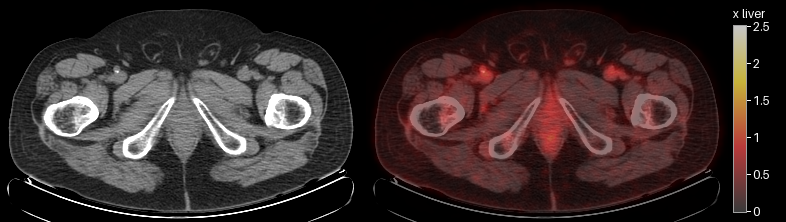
FDG PET/CT, axial view; CT on the left, PET fused with CT on the right.
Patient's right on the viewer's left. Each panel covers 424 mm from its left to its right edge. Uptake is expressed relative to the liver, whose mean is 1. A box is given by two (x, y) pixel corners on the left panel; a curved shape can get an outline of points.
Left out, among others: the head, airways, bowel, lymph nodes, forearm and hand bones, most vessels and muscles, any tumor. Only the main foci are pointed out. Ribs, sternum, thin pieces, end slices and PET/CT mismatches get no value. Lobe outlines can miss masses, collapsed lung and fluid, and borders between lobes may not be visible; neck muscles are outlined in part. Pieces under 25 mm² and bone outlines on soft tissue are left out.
The slice passes through the pelvis.
| Structure | Location | Uptake |
|---|---|---|
| left gluteus maximus | (212, 135)-(314, 183) | mean uptake 0.2 times the liver's |
| right gluteus maximus | (48, 138)-(161, 190) | mean uptake 0.3 times the liver's |
| left iliopsoas | (259, 81)-(274, 99) | mean uptake 0.2 times the liver's |
| right iliopsoas | (86, 82)-(105, 101) | mean uptake 0.4 times the liver's |
| left inferior pubic (ischiopubic) ramus and ischium | outline (192, 97) (201, 101) (226, 129) (244, 138) (245, 149) (242, 152) (230, 154) (219, 145) | mean uptake 0.3 times the liver's |
| right inferior pubic (ischiopubic) ramus and ischium | outline (172, 97) (174, 100) (153, 132) (146, 153) (139, 158) (125, 156) (123, 141) (141, 132) (162, 105) | mean uptake 0.4 times the liver's |
| left femur | (265, 93)-(311, 129) | mean uptake 0.3 times the liver's |
| right femur | (44, 96)-(98, 136) | mean uptake 0.3 times the liver's |